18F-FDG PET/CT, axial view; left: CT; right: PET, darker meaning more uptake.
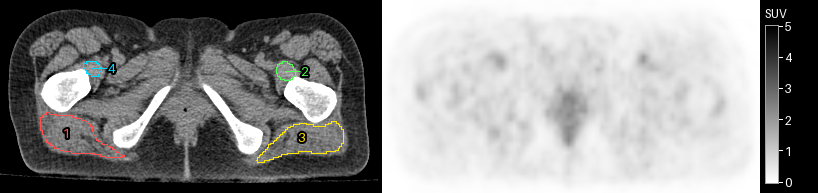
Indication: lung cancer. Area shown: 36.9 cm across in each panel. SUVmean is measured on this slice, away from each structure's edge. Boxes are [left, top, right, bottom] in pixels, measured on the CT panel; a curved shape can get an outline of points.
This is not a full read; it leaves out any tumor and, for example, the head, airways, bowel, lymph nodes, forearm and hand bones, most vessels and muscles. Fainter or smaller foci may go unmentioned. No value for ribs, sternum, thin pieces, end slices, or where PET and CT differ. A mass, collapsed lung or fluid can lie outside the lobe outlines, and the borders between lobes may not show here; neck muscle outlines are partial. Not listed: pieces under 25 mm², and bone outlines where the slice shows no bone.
The slice passes through the pelvis.
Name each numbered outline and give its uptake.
1: right gluteus maximus, SUVmean about 0.5
2: left iliopsoas, SUVmean about 0.9
3: left gluteus maximus, SUVmean about 0.5
4: right iliopsoas
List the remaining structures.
Left inferior pubic (ischiopubic) ramus and ischium: outline 202,83 219,95 237,120 261,131 261,142 253,153 239,150 236,135 203,90; SUVmean about 0.8
Right inferior pubic (ischiopubic) ramus and ischium: outline 167,86 169,91 136,142 130,146 117,145 114,131 135,123 147,110 154,95; SUVmean about 0.7
Left femur: [284, 77, 336, 122]; SUVmean about 0.6
Right femur: [42, 69, 90, 112]; SUVmean about 0.7